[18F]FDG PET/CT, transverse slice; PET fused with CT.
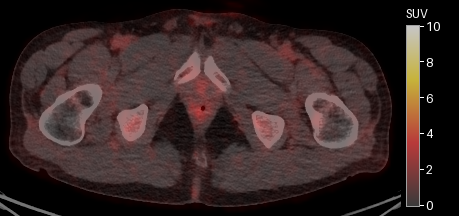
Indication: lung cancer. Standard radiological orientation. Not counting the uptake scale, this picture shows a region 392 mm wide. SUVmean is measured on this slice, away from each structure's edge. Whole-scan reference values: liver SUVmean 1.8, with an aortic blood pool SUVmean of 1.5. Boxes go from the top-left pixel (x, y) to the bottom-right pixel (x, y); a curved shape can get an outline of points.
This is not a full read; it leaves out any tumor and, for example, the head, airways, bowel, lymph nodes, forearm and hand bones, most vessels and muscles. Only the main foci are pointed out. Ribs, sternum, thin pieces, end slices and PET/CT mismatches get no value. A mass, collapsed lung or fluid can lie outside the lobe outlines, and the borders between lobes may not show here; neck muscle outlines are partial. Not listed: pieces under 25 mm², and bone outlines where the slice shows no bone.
Pelvic level.
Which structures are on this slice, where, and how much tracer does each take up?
Right femoral artery: (114, 36) to (120, 43). Left gluteus maximus (216, 148) to (348, 190): SUVmean 0.5. The right gluteus maximus is at (35, 145) to (178, 185), SUVmean 0.5. Left iliopsoas (299, 62) to (325, 88): SUVmean 0.8. The right iliopsoas is at (69, 44) to (110, 74), SUVmean 0.6. Left ischium (252, 111) to (284, 147): SUVmean 1.4. Left pubic bone, (204, 55) to (230, 93), SUVmean 1.1. Right ischium, (117, 105) to (147, 140), SUVmean 1.6. Right pubic bone (174, 52) to (199, 84): SUVmean 1.4. Left femur (305, 92) to (358, 148): SUVmean 0.7. Right femur (40, 82) to (102, 145): SUVmean 0.4.